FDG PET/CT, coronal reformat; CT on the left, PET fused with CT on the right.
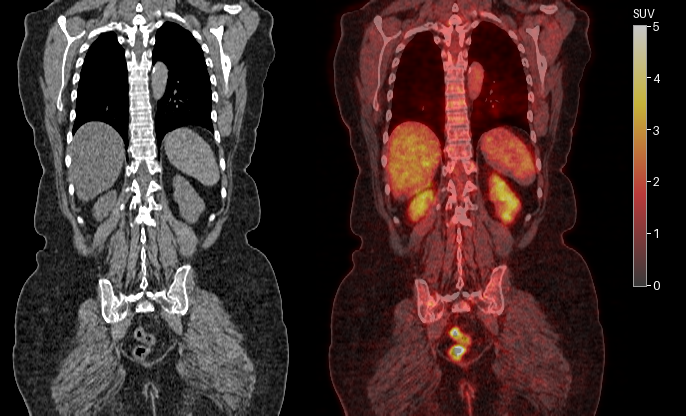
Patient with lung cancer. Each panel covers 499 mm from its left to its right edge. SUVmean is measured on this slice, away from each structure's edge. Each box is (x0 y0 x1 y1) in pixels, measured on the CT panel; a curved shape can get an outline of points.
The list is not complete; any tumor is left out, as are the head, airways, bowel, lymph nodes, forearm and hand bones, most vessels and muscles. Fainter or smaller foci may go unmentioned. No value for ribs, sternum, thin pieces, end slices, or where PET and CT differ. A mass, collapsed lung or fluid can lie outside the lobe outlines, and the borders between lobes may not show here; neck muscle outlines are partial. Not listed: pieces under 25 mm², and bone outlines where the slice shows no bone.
The plane lies in the back part of the trunk.
The left kidney is at (172 174 204 222), SUVmean about 3.1, above the liver. Right kidney (92 189 116 220): SUVmean about 3.2, above the liver. The liver is at (70 122 125 201), SUVmean about 2.5. Left lower lobe (153 54 213 147): SUVmean about 0.8, well below the liver. Right lower lobe, (72 52 128 143), SUVmean about 0.7, well below the liver. Left upper lobe, (153 22 205 70), SUVmean about 0.6, well below the liver. The right upper lobe is at (84 32 123 63), SUVmean about 0.5, well below the liver. Spleen, (164 127 219 185), SUVmean about 1.9, below the liver. Aorta, (151 62 168 100), SUVmean about 1.9, below the liver. Left deep back muscles, (147 217 175 286) and (143 0 160 20), SUVmean about 1.0. The right deep back muscles are at (108 217 140 291) and (118 0 135 23), SUVmean about 0.9. Left gluteus maximus, (180 290 249 404), SUVmean about 0.7. The right gluteus maximus is at (56 298 121 415), SUVmean about 0.6. Left gluteus medius (186 272 199 297): SUVmean about 0.8. Right gluteus medius at (96 292 98 297). Left ilium (168 264 189 314): SUVmean about 1.5. Right ilium (98 277 116 321): SUVmean about 1.4. Sacrum, (113 292 142 321) and (146 290 174 312) and (136 300 153 312) and (140 277 146 288), SUVmean about 1.3. Left scapula, outline 216,26 222,26 221,50 228,56 229,60 226,85 218,39 210,31 211,28 and (224 6 240 14), SUVmean about 0.9. Right scapula: outline 60,15 64,17 65,31 69,36 78,36 82,32 82,35 73,39 65,52 62,71 63,83 60,92 61,110 57,106 57,97 62,85 62,64 67,39 58,23. Vertebrae (parts of 17 levels) (136 4 142 12) and (154 11 159 16) and (132 15 145 23) and (119 22 135 36) and (140 22 153 35) and (129 36 133 46) and (143 36 147 46) and (130 52 137 65) and (140 52 148 65) and (129 67 147 80) and (129 82 147 95) and (129 96 150 110) and (130 111 152 125) and (130 127 154 141) and (130 142 154 158) and (130 161 140 171) and (145 161 157 173) and (131 180 139 200) and (147 180 157 194) and (129 197 135 209) and (135 197 160 224) and (121 204 123 209) and (152 219 154 226) and (130 223 132 226) and (141 229 145 243) and (141 247 144 261) and (141 262 145 274): SUVmean about 1.8. Right ribs: outline 111,22 117,22 118,29 115,27 114,29 99,31 95,35 88,38 91,32 98,30 99,28 104,28 and (118 36 124 42) and (80 45 87 51) and (125 51 129 57) and (76 58 81 66) and (127 62 129 70) and (72 73 78 83) and (71 90 76 102) and (70 111 74 121) and (66 133 70 141) and (65 156 69 166) and (126 167 130 175) and (68 184 72 194) and (77 217 81 222). The left ribs are at (165 13 184 21) and (155 21 160 27) and (193 32 199 38) and (149 37 154 44) and (202 45 207 51) and (147 49 150 57) and (206 58 212 66) and (149 62 150 68) and (211 75 215 85) and (212 92 217 102) and (211 111 215 121) and (214 131 219 141) and (220 159 224 170) and (221 187 225 196) and (210 214 213 220).
Further areas of uptake in the abdomen or pelvis: (137 347 147 355) and (135 328 142 334); brightest of these: peak over SUV 5, where the scale ends.